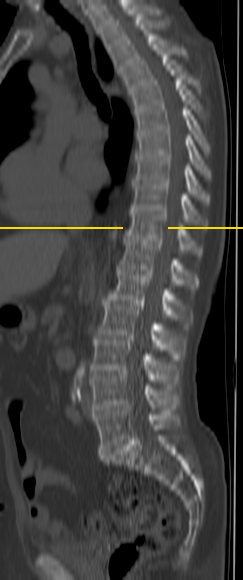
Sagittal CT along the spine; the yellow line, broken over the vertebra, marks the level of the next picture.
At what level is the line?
The line crosses the T11 vertebral body.
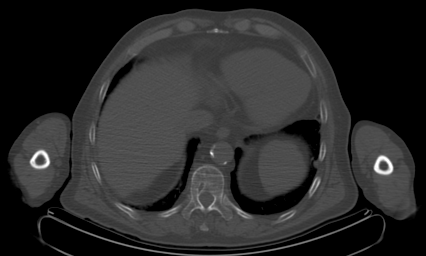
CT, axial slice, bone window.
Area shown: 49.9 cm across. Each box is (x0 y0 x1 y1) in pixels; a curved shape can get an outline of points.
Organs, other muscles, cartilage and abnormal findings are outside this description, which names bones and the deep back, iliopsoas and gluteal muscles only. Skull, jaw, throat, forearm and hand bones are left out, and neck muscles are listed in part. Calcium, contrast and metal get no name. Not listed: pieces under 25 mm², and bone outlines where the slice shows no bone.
The part of T10 is at (200 224 207 230). T11 vertebra at (182 165 231 219). The left 6th rib is at (305 59 316 77). Left 7th rib at (320 102 326 123). The left 8th rib is at (319 144 325 160). The left 9th rib is at (309 177 319 197). Left 10th rib at (274 210 295 223). The left 11th rib is at (224 196 251 218). The right 7th rib is at (99 82 108 101). Right 8th rib: (89 124 94 144). The right 9th rib is at (92 163 100 183). Right 10th rib at (115 203 135 218). Right 11th rib: (158 207 177 217). Left humerus at (374 154 392 175). Right humerus at (30 149 49 169). Left deep back muscles at (209 215 254 234). Right deep back muscles: (151 214 200 232).